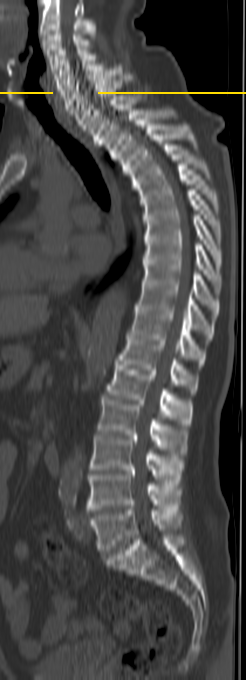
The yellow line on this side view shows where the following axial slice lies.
The slice is at C6.
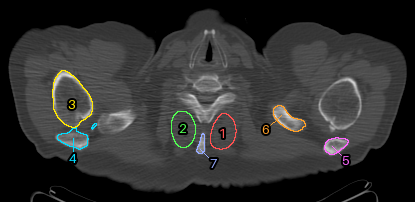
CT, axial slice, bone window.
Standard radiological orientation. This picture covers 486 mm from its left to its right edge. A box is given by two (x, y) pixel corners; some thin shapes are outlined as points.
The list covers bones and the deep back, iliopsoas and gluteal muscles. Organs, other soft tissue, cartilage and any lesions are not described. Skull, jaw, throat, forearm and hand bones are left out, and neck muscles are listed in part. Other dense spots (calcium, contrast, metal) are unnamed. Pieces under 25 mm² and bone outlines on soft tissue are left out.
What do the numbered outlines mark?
1: left deep back muscles (part)
2: right deep back muscles (part)
3: right humerus
4: right scapula
5: left scapula
6: left clavicle
7: T1 vertebra
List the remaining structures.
C6 vertebra: (181, 75)-(235, 91)
Part of C7: (176, 92)-(236, 122)
Right clavicle: (97, 109)-(134, 131)
Left humerus: (318, 76)-(361, 130)